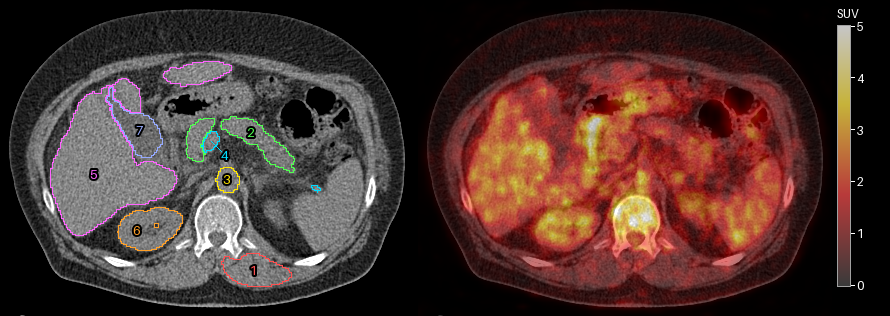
PET/CT with FDG, axial view; CT on the left, PET fused with CT on the right.
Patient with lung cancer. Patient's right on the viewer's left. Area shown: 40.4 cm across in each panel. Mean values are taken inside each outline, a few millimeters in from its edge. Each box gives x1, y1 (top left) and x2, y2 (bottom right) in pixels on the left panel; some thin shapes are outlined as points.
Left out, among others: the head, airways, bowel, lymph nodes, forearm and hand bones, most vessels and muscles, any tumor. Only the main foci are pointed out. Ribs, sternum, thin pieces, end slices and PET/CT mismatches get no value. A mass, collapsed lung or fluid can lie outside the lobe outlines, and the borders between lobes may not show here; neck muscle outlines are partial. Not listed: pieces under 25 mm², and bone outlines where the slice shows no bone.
Abdomen.
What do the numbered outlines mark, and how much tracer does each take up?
1: left deep back muscles, SUVmean about 0.9
2: pancreas, SUVmean about 2.0, below the liver
3: aorta, SUVmean about 2.7, similar to the liver
4: portal and splenic vein
5: liver, SUVmean about 2.4
6: right kidney, SUVmean about 2.8, above the liver
7: gallbladder, SUVmean about 1.3, below the liver
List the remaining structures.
Left adrenal gland: x1=250 y1=170 x2=269 y2=190
Left kidney: x1=264 y1=199 x2=285 y2=226
Spleen: x1=292 y1=159 x2=362 y2=249; SUVmean about 2.2, similar to the liver
Stomach: x1=163 y1=81 x2=253 y2=123; SUVmean about 2.1; in or next to it: peak over SUV 5, where the scale ends
Inferior vena cava: x1=186 y1=173 x2=199 y2=184
Right deep back muscles: x1=141 y1=253 x2=211 y2=284; SUVmean about 0.9
Vertebra: x1=195 y1=195 x2=242 y2=257; SUVmean about 3.8
Right ribs: x1=43 y1=187 x2=52 y2=212 and x1=104 y1=256 x2=131 y2=264
Left ribs: x1=366 y1=176 x2=374 y2=206 and x1=295 y1=253 x2=325 y2=264